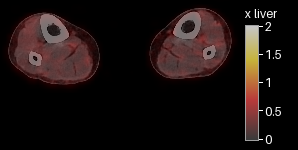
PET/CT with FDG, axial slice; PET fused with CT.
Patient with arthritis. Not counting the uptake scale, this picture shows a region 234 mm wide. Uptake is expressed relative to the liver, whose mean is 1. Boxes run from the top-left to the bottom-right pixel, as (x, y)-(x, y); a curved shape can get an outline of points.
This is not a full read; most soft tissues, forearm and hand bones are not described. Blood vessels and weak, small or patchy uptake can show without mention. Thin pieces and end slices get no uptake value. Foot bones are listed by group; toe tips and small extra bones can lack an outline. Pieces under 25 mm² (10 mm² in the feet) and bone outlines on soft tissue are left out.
The slice passes through the lower legs.
Anatomy and uptake:
Left fibula: (203, 45)-(215, 58)
Right fibula: (28, 50)-(41, 64)
Left tibia: (174, 10)-(201, 38); mean uptake 0.1 times the liver's
Right tibia: (39, 13)-(67, 43); mean uptake 0.1 times the liver's